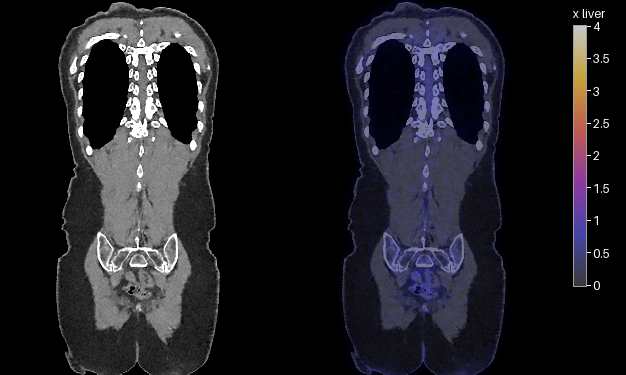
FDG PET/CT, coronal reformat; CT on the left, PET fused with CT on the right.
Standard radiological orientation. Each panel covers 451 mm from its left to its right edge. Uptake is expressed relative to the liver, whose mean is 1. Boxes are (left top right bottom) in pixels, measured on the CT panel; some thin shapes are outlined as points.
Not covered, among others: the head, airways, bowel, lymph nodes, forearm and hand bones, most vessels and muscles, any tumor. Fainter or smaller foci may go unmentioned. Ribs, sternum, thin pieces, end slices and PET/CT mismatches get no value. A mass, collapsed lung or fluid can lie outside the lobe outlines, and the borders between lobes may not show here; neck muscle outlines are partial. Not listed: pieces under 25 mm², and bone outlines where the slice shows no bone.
The plane lies in the back part of the trunk.
The left lower lobe is at (157 42 197 141), mean uptake 0.1 times the liver's. The right lower lobe is at (82 42 128 148), mean uptake 0.1 times the liver's. Right upper lobe: (89 37 112 53). The left deep back muscles are at (141 129 183 245) and (144 24 159 45), mean uptake 0.2 times the liver's. Right deep back muscles (95 129 138 248) and (123 24 138 46): mean uptake 0.2 times the liver's. Left gluteus maximus (148 247 188 339): mean uptake 0.2 times the liver's. Right gluteus maximus (87 242 125 325): mean uptake 0.2 times the liver's. Left ilium (164 232 177 271): mean uptake 0.3 times the liver's. Right ilium, (97 231 112 270), mean uptake 0.4 times the liver's. The sacrum is at outline 136,236 139,247 151,247 160,252 164,260 163,270 156,268 153,260 142,248 129,251 119,268 113,269 111,260 117,254 117,250 122,247 135,247 136,240 134,239 and (129 254 147 265), mean uptake 0.4 times the liver's. Right scapula at (70 54 76 73). The vertebrae (parts of 11 levels) are at (140 29 142 34) and (122 34 126 36) and (136 37 144 44) and (126 44 156 55) and (145 54 152 63) and (131 55 137 64) and (148 70 151 78) and (134 71 137 78) and (146 84 151 93) and (133 85 137 93) and (129 97 138 118) and (145 97 156 116) and (125 116 147 136) and (150 120 158 126) and (127 135 130 141) and (151 136 154 140) and (139 145 142 154) and (137 164 142 175) and (136 181 140 190), mean uptake 0.4 times the liver's. The right ribs are at outline 107,32 114,32 117,35 115,38 97,40 87,48 87,45 92,37 101,36 and (118 44 125 50) and (80 55 88 65) and (126 55 130 63) and (128 69 133 76) and (78 72 83 81) and (128 82 133 90) and (79 89 82 99) and (126 97 131 106) and (78 106 81 116) and (118 117 126 125) and (79 126 82 136) and (87 145 91 153). Left ribs at (157 42 171 50) and (183 46 195 55) and (153 54 158 61) and (193 62 199 73) and (152 67 156 76) and (197 81 199 91) and (152 82 156 90) and (155 100 160 106) and (198 101 201 110) and (159 117 167 126) and (197 121 201 130) and (189 140 195 149).